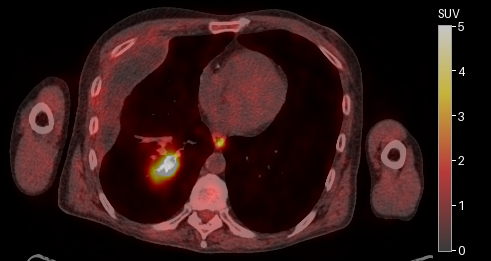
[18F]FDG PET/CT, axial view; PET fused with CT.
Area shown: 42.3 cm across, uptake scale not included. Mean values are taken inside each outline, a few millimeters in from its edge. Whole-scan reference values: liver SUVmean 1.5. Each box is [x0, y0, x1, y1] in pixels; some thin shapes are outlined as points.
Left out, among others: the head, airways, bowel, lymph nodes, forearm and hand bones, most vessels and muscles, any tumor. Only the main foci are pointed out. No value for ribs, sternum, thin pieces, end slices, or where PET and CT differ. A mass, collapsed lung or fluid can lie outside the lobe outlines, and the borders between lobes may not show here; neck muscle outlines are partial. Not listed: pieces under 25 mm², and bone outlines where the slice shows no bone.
Chest.
Structures:
- Lower lobe of the left lung: [223, 120, 339, 232]; mean SUV 0.3, well below the liver
- Lower lobe of the right lung: [100, 122, 212, 221]; mean SUV 0.4, well below the liver
- Middle lobe of the right lung: [120, 37, 229, 135]; mean SUV 0.3, well below the liver
- Upper lobe of the left lung: [239, 30, 341, 132]; mean SUV 0.2, well below the liver
- Upper lobe of the right lung: outline 222,33 232,33 232,36 230,37 230,39 228,39 227,38 219,38 218,36 217,36 216,38 214,38 213,36 203,36 202,38 196,38 195,39 193,39 192,41 190,42 190,43 185,44 184,46 179,47 178,49 174,50 172,53 170,52 168,53 170,52 170,42 171,40 175,39 176,37 202,37 203,36 215,36 216,34 221,34
- Heart muscle: outline 276,71 289,79 289,104 275,123 261,130 250,130 274,112 282,88 278,83 259,89 239,84; mean SUV 0.8, below the liver
- Left atrium: [213, 105, 250, 133]; mean SUV 0.8, below the liver
- Right atrium: [194, 68, 222, 116]; mean SUV 0.6, well below the liver
- Left ventricle: [230, 84, 281, 126]; mean SUV 0.8, below the liver
- Right ventricle: [217, 50, 276, 86]; mean SUV 0.7, below the liver
- Aorta: [205, 153, 226, 172]; mean SUV 0.7, below the liver
- Left paraspinal muscles: [210, 231, 247, 247]; mean SUV 0.9
- Right paraspinal muscles: [170, 227, 198, 243]; mean SUV 0.6
- Left humerus: [381, 140, 405, 169]; mean SUV 0.6
- Right humerus: [29, 103, 53, 134]; mean SUV 0.6
- Sternum: [208, 19, 241, 33]
- Vertebrae (parts of three levels): [190, 174, 227, 210] and [190, 213, 199, 221] and [211, 216, 219, 223] and [188, 219, 221, 238] and [200, 241, 206, 246]
- Right ribs: [111, 39, 133, 56] and [91, 77, 99, 95] and [90, 117, 96, 133] and [90, 150, 95, 169] and [100, 193, 116, 218] and outline 186,204 190,207 189,213 174,227 167,229 152,228 153,225 174,218 184,209
- Left ribs: [320, 47, 341, 67] and [342, 96, 349, 113] and [336, 134, 344, 150] and [325, 170, 333, 190] and outline 225,208 237,224 256,236 246,237 233,233 221,216 and [288, 213, 313, 236]
A focus of increased uptake lies in the right lung field, in or next to the lower lobe of the right lung, at [149, 151, 179, 182]; peak above the display maximum of SUV 5. Focal uptake in the chest, near the midline, next to the lower lobe of the left lung and the lower lobe of the right lung, at [216, 138, 224, 146]: SUV up to 3.7 here.